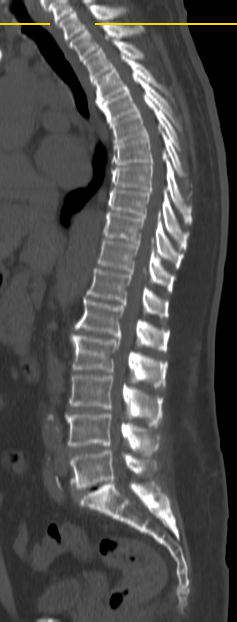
Sagittal CT along the spine; the yellow line, broken over the vertebra, marks the level of the next picture.
Level: T1.
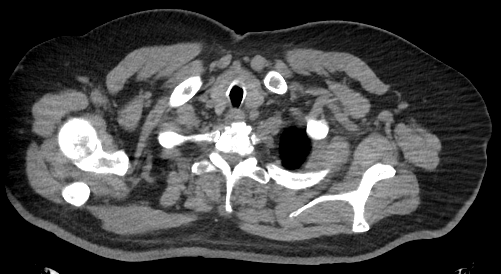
Axial CT, soft-tissue window.
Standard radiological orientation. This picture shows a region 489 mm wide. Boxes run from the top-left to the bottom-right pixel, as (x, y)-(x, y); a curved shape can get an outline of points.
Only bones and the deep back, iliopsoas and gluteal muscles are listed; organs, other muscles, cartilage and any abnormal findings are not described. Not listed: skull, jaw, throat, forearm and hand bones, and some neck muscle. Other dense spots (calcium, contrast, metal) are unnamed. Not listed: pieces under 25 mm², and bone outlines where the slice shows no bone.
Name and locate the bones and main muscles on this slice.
Part of C7: (233, 123)-(244, 126). T1: (215, 128)-(252, 153) and (209, 155)-(226, 170). Part of T2 at (235, 159)-(268, 183) and (192, 162)-(211, 173) and (227, 176)-(233, 197) and (213, 154)-(228, 169). Left rib 1 at (306, 119)-(326, 139) and (252, 135)-(257, 143). Left rib 2 at (268, 165)-(326, 188). Right rib 1: (158, 130)-(216, 147). The left clavicle is at (265, 71)-(286, 93). Right clavicle: (169, 77)-(200, 106). The right humerus is at (58, 118)-(100, 163). The left scapula is at outline (376, 163) (390, 165) (394, 174) (371, 187) (363, 210) (368, 226) (366, 230) (353, 229) (354, 209) (345, 200) (320, 200) (307, 206) (322, 196) (355, 189) (366, 170). Right scapula: (75, 146)-(128, 174) and (62, 182)-(89, 205). Left paraspinal muscles at (234, 178)-(267, 214). Right paraspinal muscles: (191, 171)-(222, 204).